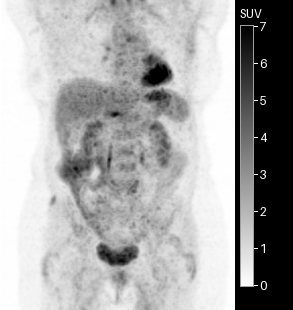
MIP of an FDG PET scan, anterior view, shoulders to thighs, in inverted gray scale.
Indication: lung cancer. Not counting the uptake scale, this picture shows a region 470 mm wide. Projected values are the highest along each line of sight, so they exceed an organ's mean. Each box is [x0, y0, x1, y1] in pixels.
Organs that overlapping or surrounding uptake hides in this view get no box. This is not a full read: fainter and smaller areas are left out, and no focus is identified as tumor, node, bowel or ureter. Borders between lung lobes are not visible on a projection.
From top to bottom:
- Liver: [52, 77, 152, 144]; around SUV 3.2 as projected
- Left kidney: [146, 119, 173, 172]; SUV up to 5.2 here
- Right kidney: [76, 119, 107, 169]; SUV up to 5.1 here
- Bladder: [95, 243, 138, 268]; SUV up to 6.9 here
A focus of increased uptake lies over the right iliopsoas muscle, at [106, 150, 112, 171]; SUV up to 6.8 here. Focal uptake in the chest, left of the midline, at [140, 53, 160, 66]: SUV up to 5.8 here. Focal uptake over the right paraspinal muscles, at [108, 0, 116, 6]: SUV up to 5.2 here. There is a focus of increased uptake over the left iliopsoas muscle (SUV up to 5.0 here), at [139, 152, 143, 163]. A focus of increased uptake lies in the chest, near the midline, at [123, 33, 134, 43]; SUV up to 4.9 here. Focal uptake over the spine, at [128, 179, 138, 190]: SUV up to 4.3 here. Uptake next to a vertebra can come from degenerative change or muscle, though infection, inflammation or a tumor can look alike.
Further increased uptake at [95, 156, 106, 174] (SUV up to 4.8 here) lies outside the named organs, though on this projection it may overlap them. There is also increased uptake at [61, 156, 92, 181] on this projection (SUV up to 6.9 here).